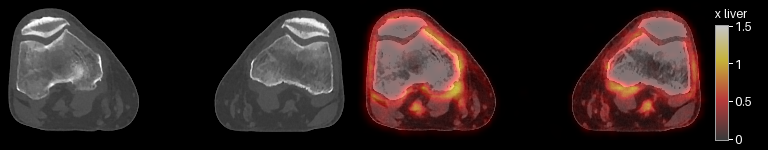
FDG PET/CT, axial view (bone window); left: CT; right: fused PET/CT.
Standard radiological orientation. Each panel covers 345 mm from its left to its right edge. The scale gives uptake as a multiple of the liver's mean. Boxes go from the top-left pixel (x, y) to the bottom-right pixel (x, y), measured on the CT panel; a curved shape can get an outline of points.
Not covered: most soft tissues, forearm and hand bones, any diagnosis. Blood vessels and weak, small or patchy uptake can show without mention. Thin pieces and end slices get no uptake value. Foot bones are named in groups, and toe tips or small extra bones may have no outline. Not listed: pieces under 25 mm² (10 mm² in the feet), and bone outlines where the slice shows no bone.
Knee region.
Structures:
Left femur: (250, 34) to (333, 95); mean uptake 0.1 times the liver's
Right femur: (16, 29) to (103, 99); mean uptake 0.1 times the liver's outside the foci
Left patella: (282, 17) to (329, 39); mean uptake 0.1 times the liver's
Right patella: (21, 15) to (68, 37); mean uptake 0.2 times the liver's
Focal uptake in the right knee region, next to the right femur, at (87, 82) to (104, 96): peak uptake 1.1 times the liver's mean. A focus of increased uptake lies at the edge of the right femur, at (100, 58) to (104, 70); peak uptake 1.0 times the liver's mean. There is a focus of increased uptake in the left knee region, next to the left femur (peak uptake 1.0 times the liver's mean), at (254, 84) to (279, 92). Focal uptake at the edge of the right femur, at (69, 29) to (76, 35): peak uptake 0.9 times the liver's mean. Focal uptake at the edge of the right femur, at (78, 37) to (84, 43): peak uptake 0.9 times the liver's mean. Blood vessels and other physiologic uptake can look like this, as can disease.